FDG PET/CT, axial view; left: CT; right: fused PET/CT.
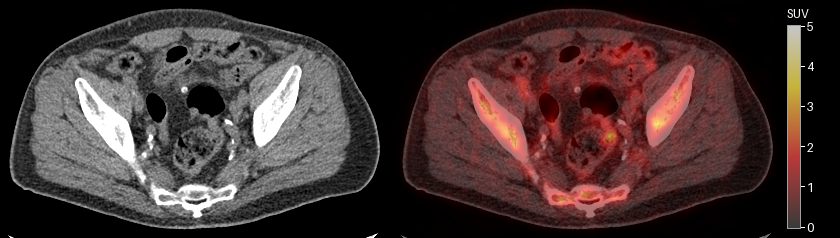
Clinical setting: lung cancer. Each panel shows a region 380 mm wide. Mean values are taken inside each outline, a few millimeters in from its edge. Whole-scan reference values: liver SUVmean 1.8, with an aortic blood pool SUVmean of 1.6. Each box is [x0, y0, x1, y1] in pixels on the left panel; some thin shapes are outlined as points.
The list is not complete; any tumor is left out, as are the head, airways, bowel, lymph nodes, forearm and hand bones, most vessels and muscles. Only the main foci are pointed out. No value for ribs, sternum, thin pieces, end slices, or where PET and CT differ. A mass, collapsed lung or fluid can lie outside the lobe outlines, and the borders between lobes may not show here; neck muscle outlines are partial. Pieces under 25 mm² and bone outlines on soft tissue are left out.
The slice passes through the pelvis.
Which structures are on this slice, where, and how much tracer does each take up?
Outlined structures:
- Left external iliac artery: [239, 88, 247, 102]
- Right iliac artery: [122, 76, 135, 92]
- Left external iliac vein: [230, 97, 243, 116]
- Right iliac vein: [133, 93, 143, 112]
- Left gluteus maximus: outline 337,139 343,140 343,158 332,172 273,190 247,204 237,201 237,194 257,180 303,162; SUVmean about 0.5
- Right gluteus maximus: outline 37,147 105,179 141,191 155,203 155,210 140,212 121,202 47,178 37,169; SUVmean about 0.5
- Left gluteus medius: [270, 66, 344, 162]; SUVmean about 0.6
- Right gluteus medius: outline 43,80 55,83 62,119 81,137 91,153 113,160 116,170 105,169 87,159 59,155 39,146 34,133 34,113 37,88; SUVmean about 0.5
- Left gluteus minimus: outline 311,66 316,69 309,107 295,127 285,132 285,122 301,95 302,76; SUVmean about 0.6
- Right gluteus minimus: outline 62,76 72,83 79,110 106,146 97,146 85,138 68,118 60,89; SUVmean about 0.7
- Left iliopsoas: outline 294,51 300,51 300,59 287,68 263,101 253,104 248,99 251,80; SUVmean about 0.8
- Right iliopsoas: outline 73,65 111,82 123,83 130,94 129,112 126,115 117,113 86,79 74,72; SUVmean about 0.8
- Left ilium: [254, 65, 301, 146]; SUVmean about 2.0
- Right ilium: outline 79,77 126,120 135,161 130,162 117,153 88,121 77,92 76,80 and [136, 170, 144, 181]; SUVmean about 2.0
- Sacrum: [151, 185, 236, 216]; SUVmean about 1.8